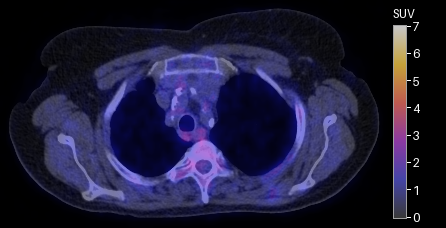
[18F]FDG PET/CT, transverse slice; PET fused with CT.
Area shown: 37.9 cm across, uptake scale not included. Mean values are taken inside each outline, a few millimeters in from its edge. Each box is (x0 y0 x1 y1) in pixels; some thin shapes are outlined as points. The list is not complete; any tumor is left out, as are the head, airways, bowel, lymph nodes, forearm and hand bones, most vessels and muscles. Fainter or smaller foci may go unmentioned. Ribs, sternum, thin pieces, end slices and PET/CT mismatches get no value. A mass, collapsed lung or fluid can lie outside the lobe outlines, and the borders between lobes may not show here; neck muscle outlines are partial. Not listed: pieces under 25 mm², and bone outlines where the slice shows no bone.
Lower neck and top of the chest.
Left upper lobe, (211 77 295 173), SUVmean 0.5. Right upper lobe (111 83 188 175): SUVmean 0.6. Left deep back muscles (209 179 238 198): SUVmean 0.9. Right deep back muscles (168 179 198 199): SUVmean 0.9. Left scapula: outline 332,114 336,118 326,130 327,147 311,173 313,184 302,189 291,190 293,186 305,180 320,156 325,144 323,122. Right scapula outline 61,134 73,139 76,157 89,177 102,188 121,191 122,197 100,194 87,199 83,196 89,185 88,180 77,164 72,149 59,141 58,136: SUVmean 1.0. Sternum at (163 54 217 74). The vertebrae (parts of two levels) are at (189 140 215 155) and outline 211,148 215,151 218,166 232,171 232,176 211,178 205,188 205,202 193,176 178,181 171,179 180,168 188,166 193,154, SUVmean 2.0. The right ribs are at (105 86 124 121) and outline 108,153 115,157 126,170 138,174 143,179 147,177 148,180 158,180 158,182 140,184 131,181 116,169 108,158 and (165 155 187 178). Left ribs at (226 62 236 70) and (255 67 282 95) and (294 103 304 155).